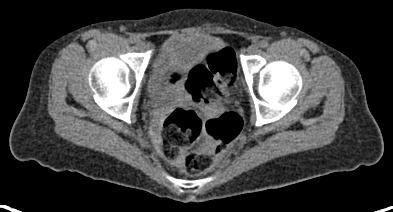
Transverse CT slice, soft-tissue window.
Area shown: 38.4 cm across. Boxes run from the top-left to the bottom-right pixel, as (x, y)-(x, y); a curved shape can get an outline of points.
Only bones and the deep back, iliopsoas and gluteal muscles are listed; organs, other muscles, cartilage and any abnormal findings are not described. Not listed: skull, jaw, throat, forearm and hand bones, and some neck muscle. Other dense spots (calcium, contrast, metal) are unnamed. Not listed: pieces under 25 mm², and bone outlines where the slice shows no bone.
Pelvic level.
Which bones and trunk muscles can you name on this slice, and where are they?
On this slice:
- Left pelvic bone: (241, 55)-(295, 125)
- Right pelvic bone: outline (148, 50) (151, 50) (151, 55) (132, 99) (129, 121) (101, 108) (96, 96) (117, 95) (124, 86) (127, 72) (119, 61) (121, 56)
- Coccyx or lowest sacrum: (168, 176)-(211, 186)
- Left femur: (258, 60)-(302, 104)
- Right femur: (88, 56)-(130, 99)
- Left gluteus maximus: outline (335, 118) (338, 123) (334, 135) (321, 145) (278, 155) (235, 177) (225, 172) (239, 153) (270, 136) (297, 132)
- Right gluteus maximus: outline (55, 110) (120, 136) (160, 167) (163, 182) (97, 149) (68, 140) (56, 129)
- Left gluteus medius: (305, 75)-(340, 125)
- Right gluteus medius: (48, 56)-(74, 112)
- Left gluteus minimus: (295, 69)-(320, 115)
- Right gluteus minimus: (70, 75)-(97, 109)
- Left iliopsoas muscle: (264, 39)-(301, 58)
- Right iliopsoas muscle: (95, 32)-(129, 51)